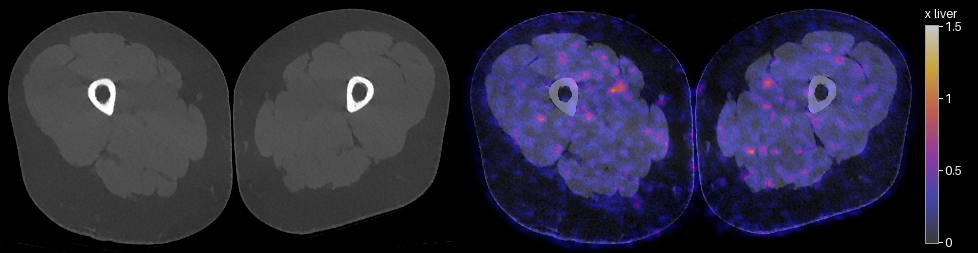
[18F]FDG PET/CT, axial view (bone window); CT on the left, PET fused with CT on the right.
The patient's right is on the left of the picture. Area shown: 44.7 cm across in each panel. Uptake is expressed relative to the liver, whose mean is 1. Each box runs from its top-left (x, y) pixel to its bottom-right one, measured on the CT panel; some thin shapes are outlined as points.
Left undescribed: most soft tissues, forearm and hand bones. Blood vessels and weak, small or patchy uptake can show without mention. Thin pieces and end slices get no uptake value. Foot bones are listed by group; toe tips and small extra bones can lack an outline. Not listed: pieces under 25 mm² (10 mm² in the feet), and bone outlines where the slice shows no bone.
Thigh level.
Structures:
Left femur: (346, 74) to (374, 111); mean uptake 0.1 times the liver's
Right femur: (86, 75) to (116, 114); mean uptake 0.2 times the liver's